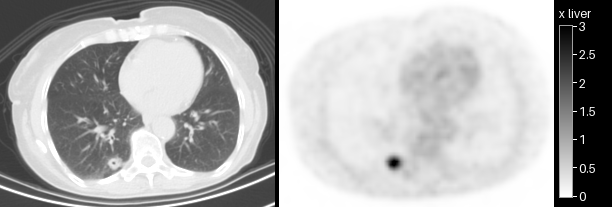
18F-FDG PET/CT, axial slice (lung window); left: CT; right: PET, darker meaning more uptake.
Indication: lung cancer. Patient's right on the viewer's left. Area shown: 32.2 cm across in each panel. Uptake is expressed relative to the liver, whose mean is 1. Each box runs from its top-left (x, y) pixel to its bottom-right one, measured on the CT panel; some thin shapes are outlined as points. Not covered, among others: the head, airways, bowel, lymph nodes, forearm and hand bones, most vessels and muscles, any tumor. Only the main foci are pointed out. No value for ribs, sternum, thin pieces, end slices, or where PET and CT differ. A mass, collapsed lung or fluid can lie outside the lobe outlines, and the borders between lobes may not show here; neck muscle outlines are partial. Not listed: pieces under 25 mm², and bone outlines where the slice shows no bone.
Thoracic level.
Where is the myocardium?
Outline (177, 45) (186, 45) (193, 49) (202, 68) (199, 87) (185, 103) (180, 101) (189, 92) (196, 78) (194, 60) (186, 51) (179, 51) (168, 69) (153, 80) (165, 57).
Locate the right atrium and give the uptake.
At (119, 61) to (150, 101); mean uptake 0.7 times the liver's.
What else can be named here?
Right scapula: (36, 141) to (46, 152)
Right lower lobe: (48, 96) to (143, 179); mean uptake 0.3 times the liver's
Left upper lobe: outline (185, 36) (202, 42) (213, 51) (225, 68) (231, 86) (210, 90) (196, 98) (204, 79) (203, 60) (199, 51); mean uptake 0.2 times the liver's
Left ventricle: (154, 51) to (195, 101); mean uptake 0.7 times the liver's
Left deep back muscles: (154, 175) to (190, 188)
Sternum: (128, 29) to (142, 39)
Left atrium: (140, 89) to (178, 113); mean uptake 0.7 times the liver's
Aorta: (153, 117) to (173, 139); mean uptake 0.7 times the liver's
Right deep back muscles: (113, 177) to (146, 190); mean uptake 0.4 times the liver's
Right ventricle: (133, 40) to (176, 78); mean uptake 0.7 times the liver's
Left ribs: (218, 55) to (232, 76) and (238, 91) to (243, 108) and (237, 127) to (242, 148) and (212, 163) to (229, 176) and (168, 164) to (190, 175)
Right middle lobe: (46, 41) to (138, 102); mean uptake 0.2 times the liver's
Vertebrae (parts of two levels): (124, 132) to (172, 180) and (146, 173) to (152, 183); mean uptake 0.8 times the liver's
Right ribs: (41, 80) to (49, 98) and (41, 113) to (46, 132) and (49, 142) to (59, 163) and (100, 169) to (126, 183) and (70, 175) to (85, 186)
Left lower lobe: (165, 87) to (239, 171); mean uptake 0.3 times the liver's
There is a focus of increased uptake in the right lung field, in or next to the right lower lobe (peak above 3 times the liver's mean, the top of the scale), at (108, 156) to (121, 169).